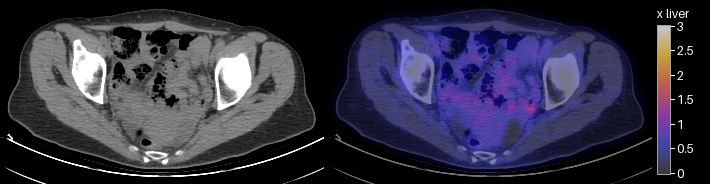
18F-FDG PET/CT, axial slice; left: CT; right: fused PET/CT.
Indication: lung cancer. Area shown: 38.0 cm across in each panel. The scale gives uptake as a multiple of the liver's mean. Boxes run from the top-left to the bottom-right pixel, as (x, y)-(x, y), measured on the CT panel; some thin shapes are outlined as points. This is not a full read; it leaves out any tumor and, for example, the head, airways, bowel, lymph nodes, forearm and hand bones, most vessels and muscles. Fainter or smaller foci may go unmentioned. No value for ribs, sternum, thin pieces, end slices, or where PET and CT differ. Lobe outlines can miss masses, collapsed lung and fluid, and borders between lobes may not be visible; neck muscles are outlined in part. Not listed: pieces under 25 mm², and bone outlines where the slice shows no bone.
Pelvis.
Outlined structures:
- Left external iliac or femoral artery: (216, 40)-(224, 49)
- Right external iliac or femoral artery: (100, 35)-(107, 43)
- Left external iliac or femoral vein: (209, 47)-(218, 61)
- Right external iliac or femoral vein: (106, 43)-(111, 56)
- Left gluteus maximus: outline (281, 99) (281, 105) (270, 116) (249, 130) (203, 152) (191, 153) (190, 148) (200, 135) (219, 128) (261, 103); about 0.2 x liver
- Right gluteus maximus: outline (39, 90) (65, 98) (114, 131) (131, 154) (121, 153) (66, 124) (47, 108); about 0.3 x liver
- Left gluteus medius: (255, 54)-(291, 102); about 0.3 x liver
- Right gluteus medius: (30, 41)-(63, 94); about 0.3 x liver
- Left gluteus minimus: outline (265, 52) (271, 56) (268, 74) (258, 90) (243, 100); about 0.2 x liver
- Right gluteus minimus: outline (56, 42) (62, 45) (66, 65) (78, 92) (64, 81) (54, 64) (53, 48); about 0.3 x liver
- Left iliopsoas muscle: (219, 35)-(257, 56); about 0.3 x liver
- Right iliopsoas muscle: (66, 28)-(105, 55); about 0.4 x liver
- Left iliac bone and acetabulum: (215, 54)-(250, 109); about 0.2 x liver
- Right iliac bone and acetabulum: (72, 40)-(105, 103); about 0.3 x liver
- Coccyx or lowest sacrum: (144, 152)-(167, 163) and (130, 146)-(137, 150) and (176, 151)-(182, 154)